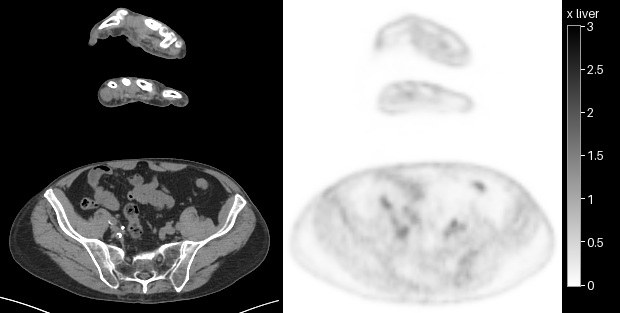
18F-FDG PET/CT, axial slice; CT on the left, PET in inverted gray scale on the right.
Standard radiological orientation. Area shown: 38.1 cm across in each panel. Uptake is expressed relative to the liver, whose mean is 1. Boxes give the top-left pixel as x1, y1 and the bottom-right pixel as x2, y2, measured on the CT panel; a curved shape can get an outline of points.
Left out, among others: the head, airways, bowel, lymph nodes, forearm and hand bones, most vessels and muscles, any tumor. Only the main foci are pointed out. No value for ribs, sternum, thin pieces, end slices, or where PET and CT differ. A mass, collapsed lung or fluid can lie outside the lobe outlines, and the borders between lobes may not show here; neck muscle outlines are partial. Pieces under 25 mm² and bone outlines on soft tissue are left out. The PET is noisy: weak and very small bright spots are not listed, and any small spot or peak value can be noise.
The slice passes through the pelvis.
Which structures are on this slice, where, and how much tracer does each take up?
[{"structure": "left iliac artery", "location": "x1=175 y1=222 x2=179 y2=229"}, {"structure": "right iliac artery", "location": "x1=108 y1=217 x2=115 y2=224"}, {"structure": "left iliac vein", "location": "x1=164 y1=226 x2=174 y2=234"}, {"structure": "right iliac vein", "location": "x1=110 y1=224 x2=117 y2=231"}, {"structure": "left deep back muscles", "location": "x1=150 y1=281 x2=169 y2=292", "uptake": "mean uptake 0.4 times the liver's"}, {"structure": "right deep back muscles", "location": "x1=120 y1=282 x2=140 y2=293", "uptake": "mean uptake 0.6 times the liver's"}, {"structure": "left gluteus maximus", "location": "x1=188 y1=264 x2=218 y2=288", "uptake": "mean uptake 0.3 times the liver's"}, {"structure": "right gluteus maximus", "location": "outline 50,254 60,255 90,272 106,287 106,291 91,287 65,272 51,260", "uptake": "mean uptake 0.3 times the liver's"}, {"structure": "left gluteus medius", "location": "outline 244,214 252,217 253,224 250,234 240,246 193,271 192,265 199,251 209,243 229,235 238,226", "uptake": "mean uptake 0.4 times the liver's"}, {"structure": "right gluteus medius", "location": "outline 38,207 43,209 47,223 61,238 89,256 93,268 89,268 67,254 44,247 36,240 33,213", "uptake": "mean uptake 0.4 times the liver's"}, {"structure": "right gluteus minimus", "location": "outline 45,203 50,206 63,231 74,241 63,237 53,227 46,212"}, {"structure": "left iliopsoas", "location": "x1=178 y1=197 x2=232 y2=239", "uptake": "mean uptake 0.4 times the liver's"}, {"structure": "right iliopsoas", "location": "x1=60 y1=196 x2=109 y2=237", "uptake": "mean uptake 0.4 times the liver's"}, {"structure": "left ilium", "location": "outline 235,194 240,195 245,203 234,218 232,226 224,234 211,238 196,250 188,267 187,280 180,291 176,291 170,276 181,260 183,242 203,240 224,227 230,215", "uptake": "mean uptake 0.7 times the liver's"}, {"structure": "right ilium", "location": "outline 49,188 61,205 70,225 86,238 96,239 105,244 116,287 109,286 102,280 84,245 61,227 55,209 45,196", "uptake": "mean uptake 0.5 times the liver's"}, {"structure": "sacrum", "location": "x1=106 y1=242 x2=182 y2=291", "uptake": "mean uptake 0.4 times the liver's"}]